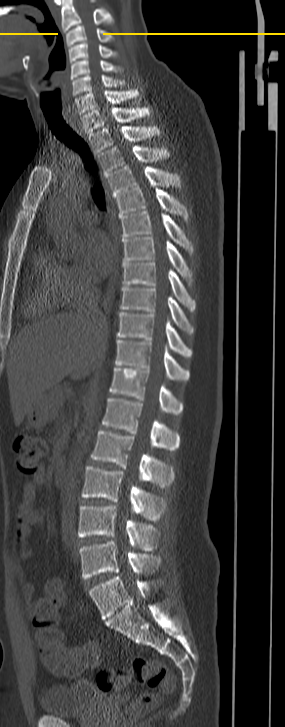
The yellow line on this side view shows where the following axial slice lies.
The slice is at C3.
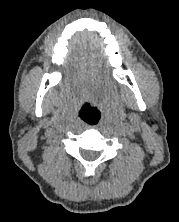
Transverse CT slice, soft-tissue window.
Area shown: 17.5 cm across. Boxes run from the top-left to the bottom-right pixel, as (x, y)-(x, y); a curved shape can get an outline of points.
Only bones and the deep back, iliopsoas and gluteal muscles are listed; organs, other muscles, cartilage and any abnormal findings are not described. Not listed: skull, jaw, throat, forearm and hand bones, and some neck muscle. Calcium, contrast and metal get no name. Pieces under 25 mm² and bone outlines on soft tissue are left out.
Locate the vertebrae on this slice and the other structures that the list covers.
The C3 vertebra is at (64, 131)-(121, 175).